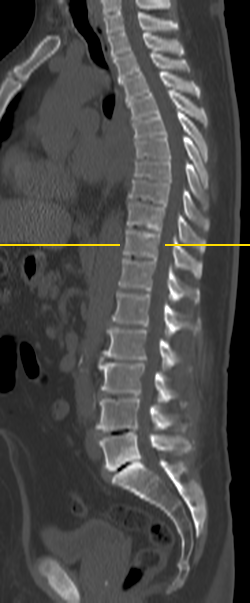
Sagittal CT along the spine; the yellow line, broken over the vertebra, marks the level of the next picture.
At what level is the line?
The line crosses the T11 vertebral body.
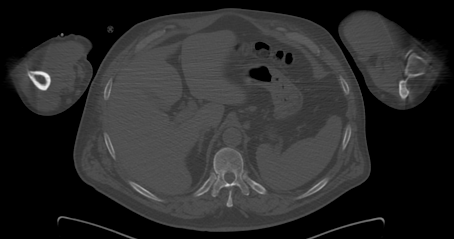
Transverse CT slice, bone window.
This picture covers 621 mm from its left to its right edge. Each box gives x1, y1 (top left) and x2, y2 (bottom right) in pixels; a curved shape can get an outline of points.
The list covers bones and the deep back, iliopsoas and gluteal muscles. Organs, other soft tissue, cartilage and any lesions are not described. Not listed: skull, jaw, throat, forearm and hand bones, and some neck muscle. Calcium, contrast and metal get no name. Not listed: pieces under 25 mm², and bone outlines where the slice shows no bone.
[{"structure": "part of T10", "location": "x1=227 y1=191 x2=231 y2=206"}, {"structure": "T11 vertebra", "location": "x1=212 y1=148 x2=248 y2=196"}, {"structure": "left humerus", "location": "x1=399 y1=55 x2=424 y2=98"}, {"structure": "right humerus", "location": "x1=27 y1=71 x2=50 y2=90"}, {"structure": "left deep back muscles", "location": "x1=234 y1=191 x2=275 y2=212"}, {"structure": "right deep back muscles", "location": "x1=179 y1=192 x2=226 y2=215"}, {"structure": "right ribs", "location": "x1=104 y1=80 x2=111 y2=99 and x1=104 y1=134 x2=115 y2=159 and outline 211,173 214,174 215,178 209,188 201,194 194,195 209,179 and outline 129,182 143,187 145,190 163,201 155,200 154,198 140,193"}, {"structure": "left ribs", "location": "x1=340 y1=77 x2=348 y2=93 and x1=342 y1=127 x2=350 y2=149 and outline 245,173 250,180 263,187 265,193 260,193 254,190 244,179 243,175 and outline 325,179 327,179 327,181 317,191 303,197 294,198 306,193 312,187"}]